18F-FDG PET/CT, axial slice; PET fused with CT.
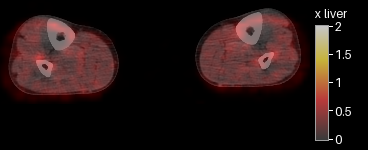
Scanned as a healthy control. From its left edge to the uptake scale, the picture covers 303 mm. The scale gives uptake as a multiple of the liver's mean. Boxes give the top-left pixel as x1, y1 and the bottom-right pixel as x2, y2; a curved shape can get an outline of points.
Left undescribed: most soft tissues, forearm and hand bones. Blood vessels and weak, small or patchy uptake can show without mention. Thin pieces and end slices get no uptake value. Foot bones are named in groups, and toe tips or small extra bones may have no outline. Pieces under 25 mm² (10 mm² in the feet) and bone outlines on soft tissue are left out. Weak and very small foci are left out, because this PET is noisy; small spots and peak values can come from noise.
Lower legs.
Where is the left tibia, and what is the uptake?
At x1=236 y1=12 x2=262 y2=44; about 0.2 x liver.
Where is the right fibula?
At x1=36 y1=59 x2=52 y2=76.
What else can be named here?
Right tibia: x1=46 y1=18 x2=74 y2=50; about 0.2 x liver
Left fibula: x1=258 y1=52 x2=273 y2=68